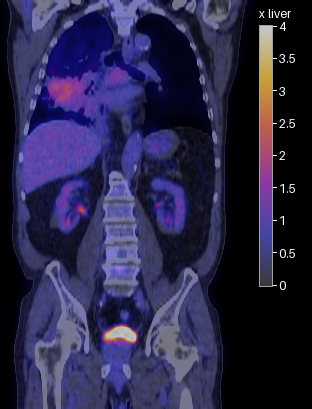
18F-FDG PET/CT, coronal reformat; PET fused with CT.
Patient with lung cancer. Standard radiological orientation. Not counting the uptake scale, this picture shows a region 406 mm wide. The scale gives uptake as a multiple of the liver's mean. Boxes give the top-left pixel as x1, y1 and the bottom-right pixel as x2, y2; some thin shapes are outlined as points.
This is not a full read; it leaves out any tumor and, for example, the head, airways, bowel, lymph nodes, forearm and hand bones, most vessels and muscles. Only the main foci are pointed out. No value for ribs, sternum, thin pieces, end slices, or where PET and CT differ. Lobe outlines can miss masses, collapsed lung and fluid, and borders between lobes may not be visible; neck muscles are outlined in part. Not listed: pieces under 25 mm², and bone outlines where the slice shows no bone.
The plane lies in the middle of the trunk.
| Structure | Location | Uptake |
|---|---|---|
| left adrenal gland | x1=144 y1=165 x2=148 y2=174 | - |
| right adrenal gland | x1=91 y1=162 x2=93 y2=168 | - |
| urinary bladder | x1=102 y1=325 x2=135 y2=346 | peak over 4 x liver, where the scale ends |
| left kidney | x1=151 y1=178 x2=184 y2=233 | mean uptake 0.9 times the liver's |
| right kidney | x1=50 y1=181 x2=82 y2=233 | mean uptake 1.1 times the liver's |
| liver | x1=23 y1=122 x2=100 y2=193 | mean uptake on this slice 1.0 times the whole liver's mean |
| left lower lobe | x1=144 y1=78 x2=211 y2=133 | mean uptake 0.2 times the liver's |
| right lower lobe | outline 38,100 40,106 45,106 45,112 47,109 48,112 51,109 53,112 55,109 61,109 63,118 46,118 45,121 39,121 38,124 34,124 29,130 | - |
| left upper lobe | x1=137 y1=16 x2=198 y2=83 and x1=148 y1=84 x2=156 y2=86 | mean uptake 0.2 times the liver's |
| right upper lobe | x1=62 y1=12 x2=112 y2=58 | - |
| pancreas | x1=172 y1=172 x2=182 y2=177 | - |
| stomach | x1=144 y1=131 x2=178 y2=158 | mean uptake 0.7 times the liver's |
| left atrium | x1=105 y1=87 x2=131 y2=108 | mean uptake 0.9 times the liver's |
| aorta | x1=122 y1=131 x2=141 y2=177 and x1=135 y1=34 x2=150 y2=49 | mean uptake 0.8 times the liver's |
| left iliac artery | x1=146 y1=303 x2=148 y2=308 | - |
| left iliac vein | x1=135 y1=290 x2=145 y2=308 | - |
| pulmonary artery | outline 142,62 144,62 145,66 151,66 155,74 158,75 159,80 157,80 153,74 144,74 143,71 138,71 138,66 141,66 | - |
| left gluteus medius | x1=189 y1=284 x2=210 y2=339 | mean uptake 0.4 times the liver's |
| right gluteus medius | x1=26 y1=275 x2=51 y2=346 | mean uptake 0.5 times the liver's |
| left gluteus minimus | x1=179 y1=297 x2=192 y2=342 | mean uptake 0.4 times the liver's |
| right gluteus minimus | outline 51,287 55,287 57,290 60,300 60,314 52,333 46,336 45,339 40,339 47,330 53,314 | mean uptake 0.4 times the liver's |
| left iliopsoas | outline 137,203 139,203 147,219 159,250 160,268 157,280 175,281 178,275 182,275 180,289 161,308 153,308 143,280 140,255 141,240 138,233 138,219 135,214 and x1=172 y1=372 x2=175 y2=380 | mean uptake 0.3 times the liver's |
| right iliopsoas | x1=61 y1=206 x2=102 y2=305 | mean uptake 0.3 times the liver's |
| left ilium and acetabulum | outline 185,269 190,269 191,272 194,272 197,275 197,280 189,287 179,306 177,333 164,333 158,339 151,339 149,343 150,352 149,355 146,355 146,337 154,315 179,292 184,280 | mean uptake 0.3 times the liver's |
| left pubic bone | x1=123 y1=365 x2=129 y2=377 | - |
| right ilium and acetabulum | outline 51,262 58,262 58,274 61,283 66,290 69,290 71,296 80,303 85,312 88,331 88,352 85,352 82,339 79,339 74,333 70,333 69,330 61,330 60,327 57,327 62,309 58,290 46,271 47,265 50,265 | mean uptake 0.4 times the liver's |
| right inferior pubic (ischiopubic) ramus | x1=102 y1=365 x2=109 y2=377 | - |
| left clavicle | x1=173 y1=0 x2=185 y2=8 | - |
| right clavicle | x1=72 y1=0 x2=79 y2=2 | - |
| left femur | x1=154 y1=334 x2=197 y2=408 | mean uptake 0.1 times the liver's |
| right femur | x1=34 y1=328 x2=80 y2=408 | mean uptake 0.2 times the liver's |
| left humerus | x1=203 y1=0 x2=230 y2=21 | mean uptake 0.1 times the liver's |
| right humerus | x1=34 y1=0 x2=44 y2=5 | - |
| left scapula | x1=203 y1=12 x2=217 y2=27 and x1=187 y1=0 x2=195 y2=11 | - |
| right scapula | x1=33 y1=0 x2=69 y2=30 | mean uptake 0.3 times the liver's |
| vertebrae (parts of 7 levels) | x1=110 y1=0 x2=146 y2=18 and x1=116 y1=19 x2=131 y2=33 and x1=105 y1=181 x2=130 y2=199 and x1=103 y1=203 x2=134 y2=221 and x1=105 y1=225 x2=137 y2=243 and x1=106 y1=244 x2=139 y2=261 and x1=103 y1=265 x2=138 y2=283 | mean uptake 0.6 times the liver's |
| right ribs | x1=85 y1=0 x2=107 y2=11 and x1=111 y1=12 x2=113 y2=18 and x1=64 y1=22 x2=71 y2=27 and x1=51 y1=37 x2=55 y2=46 and x1=42 y1=56 x2=47 y2=61 and x1=39 y1=69 x2=43 y2=77 and x1=35 y1=87 x2=39 y2=93 and x1=30 y1=100 x2=34 y2=108 and x1=24 y1=122 x2=28 y2=133 and x1=19 y1=153 x2=22 y2=161 and x1=21 y1=190 x2=24 y2=199 | - |
| left ribs | x1=144 y1=3 x2=164 y2=15 and x1=177 y1=25 x2=184 y2=30 and x1=190 y1=44 x2=194 y2=49 and x1=197 y1=59 x2=201 y2=68 and x1=200 y1=75 x2=204 y2=83 and x1=203 y1=94 x2=207 y2=102 and x1=208 y1=109 x2=212 y2=121 and x1=212 y1=131 x2=216 y2=143 and x1=215 y1=159 x2=219 y2=168 and x1=214 y1=194 x2=216 y2=202 | - |
On PET there is increased uptake at x1=78 y1=206 x2=84 y2=211, in or next to the right kidney (peak uptake 2.7 times the liver's mean).
Focal uptake in the chest, right of the midline, at x1=48 y1=78 x2=82 y2=102: peak uptake 2.1 times the liver's mean.